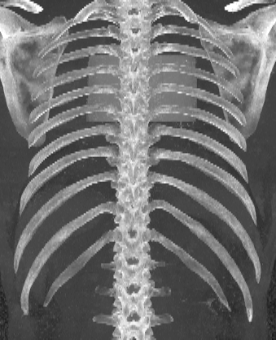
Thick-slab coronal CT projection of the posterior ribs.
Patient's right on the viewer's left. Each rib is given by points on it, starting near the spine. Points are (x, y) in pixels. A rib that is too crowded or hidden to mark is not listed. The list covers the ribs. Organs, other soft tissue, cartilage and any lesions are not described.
Right 1st rib: (104, 4) (83, 11)
Left 1st rib: (162, 3) (184, 5)
Right 2nd rib: (104, 15)
Left 2nd rib: (163, 12) (203, 20)
Right 3rd rib: (105, 32) (85, 33)
Left 3rd rib: (164, 29) (185, 31)
Right 4th rib: (106, 48) (85, 52) (64, 57)
Left 4th rib: (164, 47) (185, 49) (206, 55)
Right 5th rib: (105, 68) (84, 72) (63, 78)
Left 5th rib: (164, 67) (184, 69) (205, 75)
Right 6th rib: (105, 87) (84, 91) (63, 98)
Left 6th rib: (163, 87) (184, 90) (205, 96)
Right 7th rib: (105, 107) (84, 109) (63, 117)
Left 7th rib: (163, 107) (184, 110) (205, 116)
Right 8th rib: (104, 129) (84, 132) (62, 141)
Left 8th rib: (163, 129) (184, 133) (204, 141)
Right 9th rib: (104, 151) (83, 153) (62, 164)
Left 9th rib: (162, 154) (183, 157) (204, 165)
Right 10th rib: (103, 177) (82, 184) (61, 197)
Left 10th rib: (162, 178) (182, 186) (203, 198)
Right 11th rib: (103, 207) (82, 219) (61, 236)
Left 11th rib: (161, 204) (182, 217) (202, 233)
Right 12th rib: (102, 241) (82, 260) (61, 279)
Left 12th rib: (161, 239) (182, 254) (203, 272)